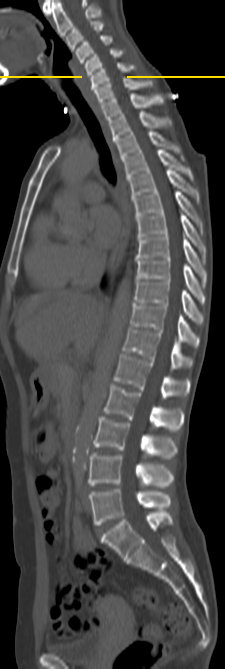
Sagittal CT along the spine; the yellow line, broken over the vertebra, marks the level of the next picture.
The slice is at C6.
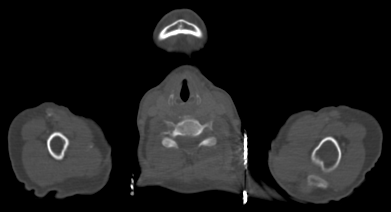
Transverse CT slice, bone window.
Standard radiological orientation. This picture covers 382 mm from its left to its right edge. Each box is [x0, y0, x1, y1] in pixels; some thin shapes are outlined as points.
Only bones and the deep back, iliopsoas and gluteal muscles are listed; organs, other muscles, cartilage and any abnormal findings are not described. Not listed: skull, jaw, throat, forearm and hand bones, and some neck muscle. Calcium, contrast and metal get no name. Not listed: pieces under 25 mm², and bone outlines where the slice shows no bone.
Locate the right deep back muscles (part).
At [160, 153, 179, 170].
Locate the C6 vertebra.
At [163, 119, 211, 136] and [162, 140, 178, 147].
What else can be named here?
Left humerus: [311, 136, 341, 172]
Left deep back muscles (part): [194, 154, 215, 173]
Left scapula: [308, 175, 327, 187]
Right humerus: [47, 131, 68, 160]
Part of C7: [199, 137, 216, 145] and [163, 137, 173, 141]